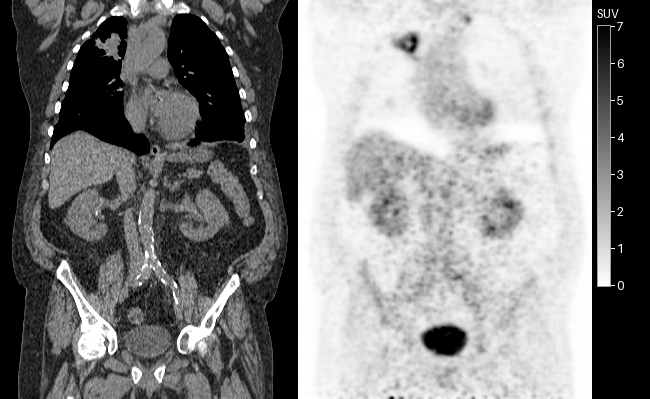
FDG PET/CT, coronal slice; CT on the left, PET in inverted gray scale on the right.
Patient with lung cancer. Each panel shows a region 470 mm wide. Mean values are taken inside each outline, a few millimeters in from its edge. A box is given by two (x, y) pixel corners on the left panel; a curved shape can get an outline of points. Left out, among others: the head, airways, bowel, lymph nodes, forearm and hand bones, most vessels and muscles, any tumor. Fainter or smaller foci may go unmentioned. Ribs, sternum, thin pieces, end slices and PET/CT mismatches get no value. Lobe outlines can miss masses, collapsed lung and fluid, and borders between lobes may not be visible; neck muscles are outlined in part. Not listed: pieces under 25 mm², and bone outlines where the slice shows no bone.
The plane lies in the middle of the trunk.
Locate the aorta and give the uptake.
At (138, 189)-(155, 259) and (135, 28)-(165, 70); SUVmean 1.7.
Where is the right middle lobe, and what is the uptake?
At (66, 75)-(122, 108); SUVmean 0.5.
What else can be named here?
Right gluteus medius: (47, 288)-(63, 338); SUVmean 1.1
Right femur: (78, 332)-(104, 359) and (67, 395)-(72, 398); SUVmean 1.1
Right pubic bone: (131, 367)-(141, 383); SUVmean 1.7
Right gluteus minimus: (63, 290)-(77, 332); SUVmean 1.0
Right lower lobe: (51, 96)-(148, 153); SUVmean 0.3
Pulmonary artery: (145, 58)-(168, 78); SUVmean 1.6
Right common iliac vein: (126, 262)-(140, 284); SUVmean 1.9
Left ribs: (178, 4)-(188, 12) and (200, 17)-(207, 23) and (215, 32)-(221, 38) and (226, 47)-(231, 55) and (232, 67)-(237, 76) and (240, 90)-(245, 98) and (246, 111)-(250, 121) and (250, 139)-(254, 149) and (250, 167)-(254, 173)
Right iliopsoas: (77, 255)-(121, 321) and (80, 369)-(85, 376); SUVmean 1.6
Left iliac artery: outline (153, 259) (159, 260) (165, 272) (179, 288) (181, 308) (176, 304) (169, 285) (163, 282) (154, 271) (152, 267); SUVmean 2.3
Left iliopsoas: (180, 275)-(226, 321) and (210, 343)-(221, 372); SUVmean 1.3
Stomach: (164, 146)-(210, 164); SUVmean 1.9
Portal and splenic vein: (182, 172)-(185, 175)
Right kidney: (67, 189)-(106, 239); SUVmean 3.0
Left gluteus minimus: (219, 298)-(236, 331); SUVmean 1.0
Left lower lobe: (192, 133)-(214, 143)
Right clavicle: (128, 0)-(141, 16)
Right ribs: (111, 7)-(121, 14) and (97, 17)-(104, 25) and (82, 32)-(88, 38) and (73, 45)-(79, 51) and (68, 62)-(72, 68) and (63, 82)-(67, 91) and (56, 103)-(60, 113) and (48, 127)-(53, 136) and (45, 154)-(48, 164)
Myocardium: outline (175, 90) (190, 94) (198, 103) (199, 109) (198, 123) (195, 124) (188, 136) (179, 139) (166, 138) (159, 126) (160, 120) (168, 129) (179, 129) (186, 125) (190, 117) (191, 111) (188, 103) (179, 96) (172, 95); SUVmean 1.7
Right iliac vein: (117, 288)-(127, 302)
Left adrenal gland: (166, 180)-(182, 192)
Right ilium and acetabulum: outline (62, 260) (67, 262) (69, 274) (83, 299) (97, 313) (97, 316) (107, 322) (114, 330) (116, 349) (113, 353) (109, 353) (107, 343) (101, 340) (99, 336) (84, 334) (81, 331) (82, 318) (74, 298) (70, 290) (56, 276) (56, 270); SUVmean 1.8
Left pubic bone: (154, 363)-(165, 381); SUVmean 1.5
Left clavicle: (160, 0)-(171, 8)
Left atrium: (143, 92)-(171, 119); SUVmean 2.2
Right atrium: (124, 94)-(146, 126); SUVmean 1.9
Left upper lobe: (167, 15)-(243, 139); SUVmean 0.4
Left kidney: (180, 189)-(226, 241); SUVmean 3.2
Left iliac vein: (174, 305)-(182, 319)
Left hip bone: outline (234, 273) (238, 277) (238, 286) (226, 298) (219, 314) (214, 318) (214, 325) (210, 332) (202, 332) (190, 351) (185, 353) (178, 351) (177, 339) (180, 332) (185, 326) (200, 327) (203, 318) (211, 307) (223, 297) (227, 283); SUVmean 1.7
Left gluteus medius: (235, 294)-(245, 327)
Liver: (48, 131)-(125, 209) and (133, 157)-(135, 162); SUVmean 2.3
Left ventricle: (161, 96)-(190, 128); SUVmean 2.7
Urinary bladder: (124, 326)-(170, 355); peak above SUV 7, the top of the scale
Inferior vena cava: (115, 152)-(137, 199) and (123, 208)-(142, 258) and (128, 122)-(144, 134); SUVmean 2.3
Left femur: (197, 339)-(205, 351)
Pancreas: (186, 169)-(201, 177); SUVmean 1.3
Right upper lobe: (70, 17)-(126, 78); SUVmean 0.4
Right iliac artery: (131, 260)-(151, 284); SUVmean 1.7
Sternum: (156, 0)-(162, 10)
On PET there is increased uptake at (189, 227)-(196, 233) and (205, 200)-(215, 209), in or next to the left kidney (brightest of these: peak SUV 5.7 in this picture). Increased uptake in or close to the right kidney lies at (78, 217)-(83, 224), (83, 199)-(91, 207) and (95, 210)-(99, 214); brightest of these: peak SUV 5.6 in this picture.
A focus of increased uptake lies in the right lung field, in or next to the right upper lobe, at (97, 34)-(120, 53); peak above SUV 7, the top of the scale. There is a focus of increased uptake in the chest, left of the midline, next to the left upper lobe (peak SUV 4.3 in this picture), at (166, 17)-(171, 21).